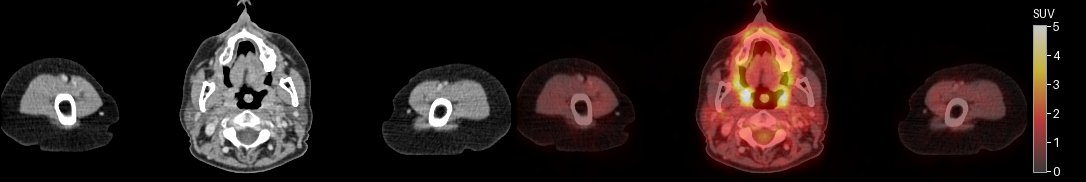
PET/CT with FDG, transverse slice; CT on the left, PET fused with CT on the right.
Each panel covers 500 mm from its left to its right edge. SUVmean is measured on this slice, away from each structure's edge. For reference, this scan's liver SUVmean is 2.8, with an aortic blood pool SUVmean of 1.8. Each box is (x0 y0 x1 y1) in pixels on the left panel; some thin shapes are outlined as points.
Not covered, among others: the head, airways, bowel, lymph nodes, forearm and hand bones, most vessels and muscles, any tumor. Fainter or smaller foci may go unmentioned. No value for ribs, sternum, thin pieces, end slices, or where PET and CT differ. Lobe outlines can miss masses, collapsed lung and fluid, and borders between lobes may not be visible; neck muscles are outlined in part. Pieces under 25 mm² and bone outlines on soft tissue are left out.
Level of the upper cervical spine.
The left humerus is at (429 98 451 126), SUVmean 0.5. The right humerus is at (55 93 75 124), SUVmean 0.5. Cervical vertebrae (parts of two levels) (234 111 259 126) and (224 128 233 136) and (260 130 270 140) and (228 131 240 146) and (249 136 265 146): SUVmean 1.7.
There is a focus of increased uptake at the level of the upper neck, right of the midline, in front of the spine (peak above SUV 5, the top of the scale), at (218 79 235 103). There is a focus of increased uptake at the level of the upper neck, left of the midline, in front of the spine (peak above SUV 5, the top of the scale), at (263 89 270 103).